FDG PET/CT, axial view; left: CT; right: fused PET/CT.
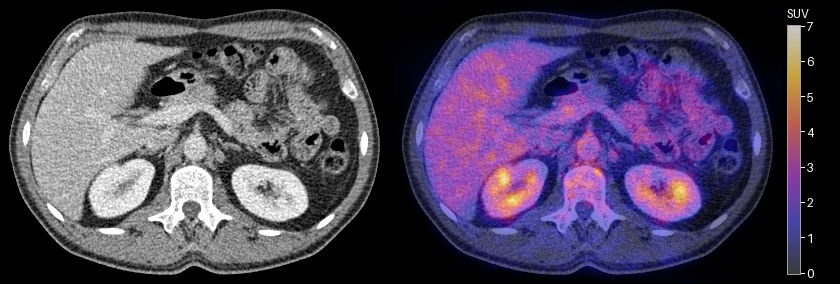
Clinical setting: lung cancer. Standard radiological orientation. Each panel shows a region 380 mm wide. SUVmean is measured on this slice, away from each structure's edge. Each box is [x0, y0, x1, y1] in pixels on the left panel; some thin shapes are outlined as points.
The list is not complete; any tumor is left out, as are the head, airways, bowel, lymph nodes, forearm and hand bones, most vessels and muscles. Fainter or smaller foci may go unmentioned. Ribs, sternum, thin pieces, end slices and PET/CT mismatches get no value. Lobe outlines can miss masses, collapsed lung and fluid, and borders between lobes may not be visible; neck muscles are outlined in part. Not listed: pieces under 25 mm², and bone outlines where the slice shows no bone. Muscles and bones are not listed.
Abdominal level.
| Structure | Location | Uptake |
|---|---|---|
| left adrenal gland | [222, 142, 239, 150] | - |
| right adrenal gland | [139, 150, 155, 153] | - |
| left kidney | [231, 165, 307, 221] | SUVmean 3.4 |
| right kidney | [90, 159, 155, 216] | SUVmean 3.9 |
| liver | [31, 39, 182, 219] | SUVmean 2.8 |
| pancreas | [167, 85, 215, 106] | SUVmean 1.9 |
| stomach | [163, 68, 204, 93] | SUVmean 1.3 |
| aorta | [183, 136, 207, 159] | SUVmean 2.7 |
| inferior vena cava | [145, 128, 178, 150] | SUVmean 2.1 |
| portal and splenic vein | [139, 103, 232, 133] and [105, 120, 122, 135] | SUVmean 2.7 |
Increased uptake in or close to the left kidney lies at [252, 190, 257, 196] and [279, 182, 293, 203]; brightest of these: peak SUV 6.0 in this picture. Increased uptake in or close to the right kidney lies at [100, 170, 116, 192], [111, 192, 131, 206] and [135, 175, 141, 182]; highest among them: peak SUV 6.9 in this picture.